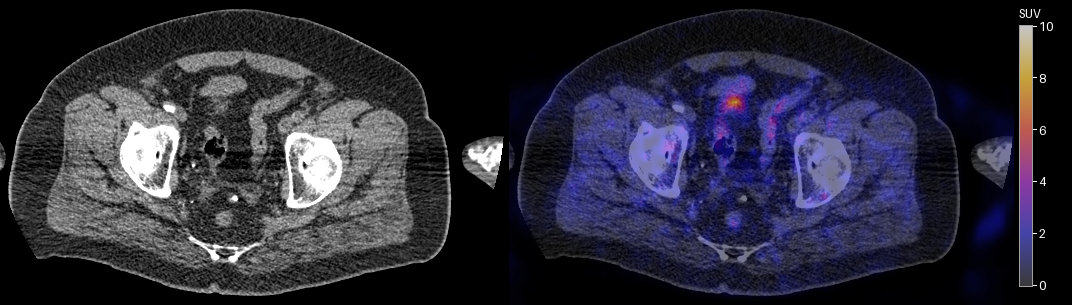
FDG PET/CT, axial slice; left: CT; right: fused PET/CT.
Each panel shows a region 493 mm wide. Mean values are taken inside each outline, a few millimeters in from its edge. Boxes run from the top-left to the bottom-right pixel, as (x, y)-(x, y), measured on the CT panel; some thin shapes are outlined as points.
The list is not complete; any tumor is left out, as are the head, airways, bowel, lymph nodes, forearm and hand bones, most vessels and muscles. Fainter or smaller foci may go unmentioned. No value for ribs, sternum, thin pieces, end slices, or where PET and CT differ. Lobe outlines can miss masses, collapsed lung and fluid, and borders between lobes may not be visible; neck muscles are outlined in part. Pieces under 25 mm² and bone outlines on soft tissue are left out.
Pelvis.
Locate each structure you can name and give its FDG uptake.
Left external iliac or femoral artery: (291, 111)-(304, 120). Right external iliac or femoral artery at (164, 101)-(173, 111). Left external iliac or femoral vein: (279, 115)-(293, 133). Right external iliac or femoral vein at (173, 106)-(186, 120). Left gluteus maximus (245, 201)-(409, 270): SUVmean 0.8. The right gluteus maximus is at outline (62, 180) (66, 180) (80, 198) (93, 205) (147, 218) (184, 238) (195, 248) (196, 259) (189, 265) (177, 265) (123, 242) (56, 227) (50, 217) (50, 203) (54, 189), SUVmean 0.9. The left gluteus medius is at (342, 131)-(401, 216), SUVmean 1.2. The right gluteus medius is at (64, 114)-(107, 197), SUVmean 1.3. The left gluteus minimus is at outline (362, 131) (369, 132) (372, 140) (369, 165) (349, 194) (337, 204) (330, 205) (328, 201) (347, 176) (356, 137), SUVmean 1.3. Right gluteus minimus, outline (102, 126) (107, 128) (113, 153) (132, 180) (132, 187) (117, 182) (94, 151), SUVmean 1.5. The left iliopsoas is at (299, 103)-(360, 136), SUVmean 1.4. Right iliopsoas, (116, 92)-(169, 125), SUVmean 1.2. The left ilium and acetabulum are at (285, 132)-(340, 207), SUVmean 1.2. The right ilium and acetabulum are at (120, 121)-(178, 197), SUVmean 1.7. Sacrum: outline (191, 237) (208, 245) (223, 247) (246, 248) (256, 244) (243, 251) (235, 260) (230, 260) (230, 254) (223, 250) (218, 253) (216, 259) (213, 259) (211, 254) (192, 241). Left femur: (307, 154)-(334, 181). Right femur: (136, 151)-(143, 159).
There is also increased uptake at (216, 95)-(233, 109) (peak SUV 7.7 in this picture).